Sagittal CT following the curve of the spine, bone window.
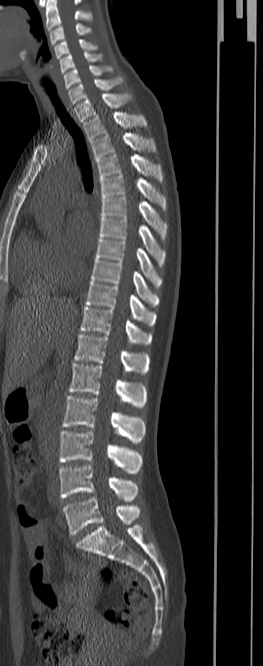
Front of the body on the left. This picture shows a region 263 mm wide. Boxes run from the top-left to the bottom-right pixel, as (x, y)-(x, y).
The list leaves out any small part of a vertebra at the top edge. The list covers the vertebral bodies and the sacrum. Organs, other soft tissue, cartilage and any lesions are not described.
The vertebral bodies shown are:
- C2: (46, 0)-(61, 29) (cut by the top edge)
- C3: (50, 29)-(64, 41)
- C4: (56, 43)-(67, 53)
- C5: (60, 58)-(72, 68)
- C6: (65, 71)-(79, 83)
- C7: (69, 87)-(84, 100)
- T1: (75, 102)-(93, 118)
- T2: (84, 119)-(104, 137)
- T3: (91, 137)-(111, 156)
- T4: (98, 157)-(119, 175)
- T5: (101, 176)-(123, 196)
- T6: (102, 197)-(125, 215)
- T7: (101, 218)-(126, 236)
- T8: (98, 240)-(123, 259)
- T9: (93, 263)-(120, 282)
- T10: (87, 284)-(115, 306)
- T11: (82, 307)-(111, 332)
- T12: (76, 335)-(106, 362)
- L1: (70, 365)-(101, 391)
- L2: (65, 399)-(96, 425)
- L3: (60, 434)-(93, 460)
- L4: (60, 467)-(93, 494)
- L5: (65, 499)-(101, 532)
- Sacrum and coccyx: (76, 525)-(164, 653)